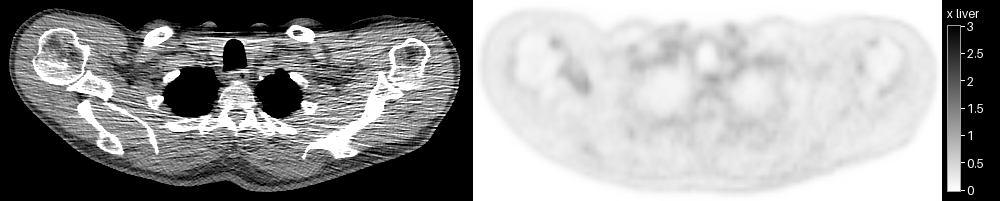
FDG PET/CT, axial slice; CT on the left, PET in inverted gray scale on the right.
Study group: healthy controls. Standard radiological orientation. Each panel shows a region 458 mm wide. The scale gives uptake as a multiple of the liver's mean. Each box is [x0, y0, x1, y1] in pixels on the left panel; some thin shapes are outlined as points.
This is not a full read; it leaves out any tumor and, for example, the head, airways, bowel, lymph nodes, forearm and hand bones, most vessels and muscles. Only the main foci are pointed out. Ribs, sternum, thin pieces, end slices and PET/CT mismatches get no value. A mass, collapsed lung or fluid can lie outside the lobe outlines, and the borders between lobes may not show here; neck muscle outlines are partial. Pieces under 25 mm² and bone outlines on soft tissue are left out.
Lower neck and top of the chest.
The left upper lobe is at [259, 74, 297, 116], mean uptake 0.2 times the liver's. Right upper lobe, [167, 67, 217, 114], mean uptake 0.2 times the liver's. Left thyroid lobe: [242, 38, 258, 59]. Right thyroid lobe: [212, 38, 226, 57]. The left deep back muscles are at [240, 129, 268, 154], mean uptake 0.5 times the liver's. Right deep back muscles [198, 129, 231, 152]: mean uptake 0.5 times the liver's. Left clavicle [286, 25, 314, 42]: mean uptake 0.1 times the liver's. Right clavicle, [144, 26, 172, 47], mean uptake 0.1 times the liver's. Left humerus, [386, 38, 430, 90], mean uptake 0.2 times the liver's. Right humerus [33, 28, 89, 85]: mean uptake 0.2 times the liver's. The left scapula is at outline 381,71 385,71 388,80 403,93 398,98 387,99 381,115 353,136 351,145 356,152 335,157 327,149 311,148 303,157 312,141 345,128 327,126 343,127 359,116, mean uptake 0.4 times the liver's. The right scapula is at outline 86,71 110,81 113,91 106,101 144,122 154,135 156,150 141,122 97,102 94,107 96,119 119,140 122,153 110,152 98,144 98,131 77,111 85,96 67,89, mean uptake 0.4 times the liver's. Vertebrae (parts of two levels), [218, 81, 254, 108] and [200, 110, 234, 134] and outline 247,110 254,113 257,122 265,122 273,134 263,134 253,124 240,126 241,122 246,118, mean uptake 0.6 times the liver's. Right ribs at [164, 70, 179, 83] and [147, 96, 163, 109] and [167, 115, 210, 131]. Left ribs: [290, 73, 306, 86] and [300, 102, 316, 114] and [259, 111, 294, 133].